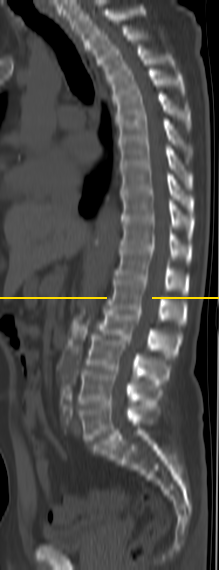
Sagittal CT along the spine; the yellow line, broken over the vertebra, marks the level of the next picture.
The slice is at L1.
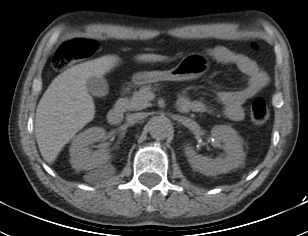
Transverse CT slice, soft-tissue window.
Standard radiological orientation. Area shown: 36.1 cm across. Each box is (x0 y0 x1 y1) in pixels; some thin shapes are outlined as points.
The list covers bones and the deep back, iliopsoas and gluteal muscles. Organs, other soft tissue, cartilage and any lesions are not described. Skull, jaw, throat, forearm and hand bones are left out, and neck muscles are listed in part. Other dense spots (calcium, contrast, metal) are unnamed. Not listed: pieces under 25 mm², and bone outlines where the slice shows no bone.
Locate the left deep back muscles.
At (156 192 221 216).
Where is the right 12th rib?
At (79 185 92 189).
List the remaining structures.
Right psoas: (125 168 128 173)
Left psoas: (174 167 178 175)
Right 11th rib: (43 165 53 175)
Right 10th rib: (28 118 31 131)
Left 11th rib: (247 171 257 179)
Left 12th rib: (208 189 219 193)
Left 10th rib: (273 132 278 145)
L1 vertebra: (119 146 181 195)
Right deep back muscles: (74 192 145 215)